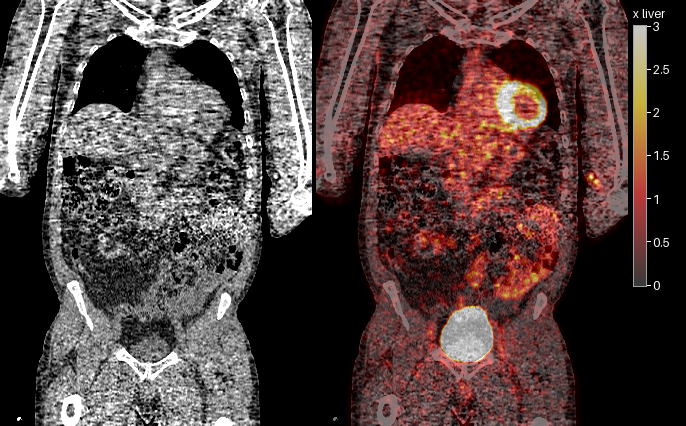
FDG PET/CT, coronal slice; CT on the left, PET fused with CT on the right.
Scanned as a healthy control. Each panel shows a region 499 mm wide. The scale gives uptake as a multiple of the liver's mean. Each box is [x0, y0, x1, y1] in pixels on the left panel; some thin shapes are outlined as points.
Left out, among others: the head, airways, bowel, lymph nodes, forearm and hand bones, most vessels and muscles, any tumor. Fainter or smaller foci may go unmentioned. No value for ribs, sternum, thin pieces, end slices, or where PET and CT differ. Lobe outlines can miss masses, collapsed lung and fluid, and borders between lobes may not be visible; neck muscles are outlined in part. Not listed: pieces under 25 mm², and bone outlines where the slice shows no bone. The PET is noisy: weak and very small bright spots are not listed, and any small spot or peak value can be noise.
The plane lies in the middle of the trunk.
On this slice:
- Urinary bladder: [130, 337, 167, 359]; peak above 3 times the liver's mean, the top of the scale
- Liver: [65, 104, 191, 170]; mean uptake on this slice 1.1 times the whole liver's mean
- Right middle lobe: [73, 76, 134, 113]; mean uptake 0.4 times the liver's
- Left upper lobe: outline 197,42 207,42 228,60 242,98 242,103 240,104 243,114 242,129 238,129 229,123 232,113 229,105 222,99 222,95 215,88 187,71 178,62 175,62 175,54; mean uptake 0.3 times the liver's
- Right upper lobe: [83, 38, 146, 80]; mean uptake 0.2 times the liver's
- Pancreas: [129, 173, 154, 211] and [175, 164, 198, 183]; mean uptake 0.7 times the liver's
- Stomach: [183, 142, 207, 166]; mean uptake 0.9 times the liver's
- Myocardium: [174, 83, 226, 132]; mean uptake 2.3 times the liver's
- Right atrium: [138, 82, 164, 123]; mean uptake 0.9 times the liver's
- Left ventricle: [186, 89, 219, 126]; mean uptake 2.0 times the liver's
- Right ventricle: [158, 101, 182, 131]; mean uptake 1.3 times the liver's
- Aorta: [147, 54, 167, 99]; mean uptake 0.8 times the liver's
- Left iliac artery: [171, 319, 182, 328]
- Right iliac artery: [112, 316, 119, 324]
- Left external iliac or femoral vein: [175, 329, 185, 347]; mean uptake 0.6 times the liver's
- Right iliac or femoral vein: [112, 324, 121, 340]; mean uptake 0.9 times the liver's
- Portal and splenic vein: outline 128,154 134,155 139,166 151,171 153,175 149,176 146,173 135,169 127,160 126,155 and [174, 183, 179, 186]
- Main pulmonary artery: [167, 64, 190, 91]; mean uptake 1.0 times the liver's
- Right gluteus medius: [52, 316, 64, 342]; mean uptake 0.3 times the liver's
- Right gluteus minimus: [69, 297, 79, 328]
- Left iliopsoas: [185, 300, 218, 384]; mean uptake 0.3 times the liver's
- Right iliopsoas: outline 86,299 107,316 111,321 112,330 109,339 99,348 95,371 88,383 85,384 80,380 77,365 85,354 93,353 96,350 93,324 85,309; mean uptake 0.3 times the liver's
- Left pubic bone: [148, 351, 177, 380]; mean uptake 0.6 times the liver's
- Left ilium: [218, 293, 229, 318]; mean uptake 0.2 times the liver's
- Right pubic bone: outline 122,347 134,359 144,363 146,366 146,375 142,380 131,366 124,362 123,359 118,359 115,356 115,353; mean uptake 0.6 times the liver's
- Right ilium: outline 73,280 79,285 79,293 81,294 85,312 92,324 91,330 86,323 85,316 80,312 76,300 68,289 68,283; mean uptake 0.3 times the liver's
- Left clavicle: outline 211,0 220,0 203,17 179,28 175,27 173,22 175,16 190,12; mean uptake 0.3 times the liver's
- Right clavicle: [110, 0, 151, 27]; mean uptake 0.3 times the liver's
- Left femur: [214, 416, 231, 425]; mean uptake 0.1 times the liver's
- Right femur: [61, 394, 81, 425]; mean uptake 0.2 times the liver's
- Left humerus: outline 264,0 288,0 291,6 288,18 288,37 299,96 306,117 311,143 310,173 304,184 304,188 310,194 301,205 294,204 291,201 291,195 297,186 299,175 299,152 282,67 275,52 268,20 260,11; mean uptake 0.2 times the liver's
- Right humerus: outline 41,0 67,0 56,10 50,36 39,61 18,126 14,142 14,157 19,176 18,181 13,182 7,176 10,169 7,142 9,117 40,21; mean uptake 0.2 times the liver's
- Left scapula: [248, 0, 256, 6]
- Sternum: [143, 23, 179, 44]
- Right ribs: [124, 28, 135, 39] and [108, 34, 115, 40] and [90, 45, 96, 53] and [79, 61, 85, 71] and [74, 82, 79, 91] and [68, 101, 73, 110] and [60, 124, 64, 134] and [58, 155, 61, 164] and [56, 179, 61, 186]
- Left ribs: [188, 32, 195, 40] and [210, 38, 217, 44] and [226, 53, 232, 60] and [233, 67, 240, 77] and [240, 89, 245, 99] and [244, 111, 248, 122] and [246, 136, 251, 145] and [247, 168, 250, 178] and [246, 192, 249, 198]
Increased uptake in or close to the urinary bladder lies at [124, 306, 176, 361]; peak above 3 times the liver's mean, the top of the scale. The bladder's area of uptake on PET is larger than its outline on the CT.
There is a focus of increased uptake in or next to an arm or hand (peak uptake 2.6 times the liver's mean), at [272, 176, 275, 179].